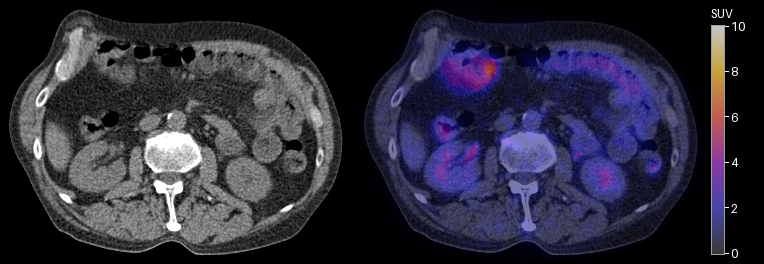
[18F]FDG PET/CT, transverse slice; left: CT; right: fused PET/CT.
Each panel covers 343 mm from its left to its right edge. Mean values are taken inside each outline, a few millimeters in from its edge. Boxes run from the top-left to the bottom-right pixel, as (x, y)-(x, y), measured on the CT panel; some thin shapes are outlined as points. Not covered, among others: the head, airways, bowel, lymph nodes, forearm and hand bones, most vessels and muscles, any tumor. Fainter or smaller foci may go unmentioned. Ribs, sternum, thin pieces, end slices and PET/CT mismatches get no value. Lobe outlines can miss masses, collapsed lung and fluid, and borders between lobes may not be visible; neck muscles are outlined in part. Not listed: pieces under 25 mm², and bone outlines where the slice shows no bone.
The slice passes through the abdomen.
Left kidney, (226, 157)-(270, 200), SUVmean about 2.2. Right kidney (69, 141)-(125, 191): SUVmean about 2.3. The liver is at (45, 123)-(70, 170), SUVmean about 1.5. Aorta (166, 111)-(185, 128): SUVmean about 1.7. Inferior vena cava, (140, 115)-(159, 130), SUVmean about 1.2. The left deep back muscles are at (179, 197)-(245, 240), SUVmean about 0.7. The right deep back muscles are at (89, 197)-(165, 237), SUVmean about 0.8. Left psoas (200, 149)-(215, 183): SUVmean about 1.0. Right psoas (129, 149)-(142, 179): SUVmean about 0.9. Vertebra (145, 134)-(201, 171) and outline (156, 181) (168, 186) (181, 183) (181, 191) (173, 197) (178, 230) (168, 228) (171, 219) (168, 200) (164, 193) (157, 191) (154, 185): SUVmean about 1.4. Right ribs: (37, 87)-(47, 105) and (34, 138)-(41, 157) and (60, 194)-(70, 202). Left ribs at (316, 149)-(322, 165) and (282, 204)-(293, 210).
There is increased uptake outside the named organs at (115, 60)-(140, 87) (peak SUV 6.2 in this picture).